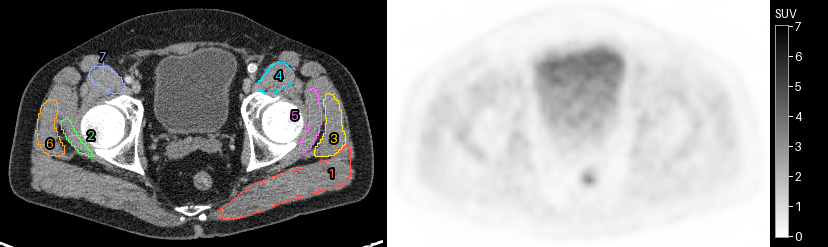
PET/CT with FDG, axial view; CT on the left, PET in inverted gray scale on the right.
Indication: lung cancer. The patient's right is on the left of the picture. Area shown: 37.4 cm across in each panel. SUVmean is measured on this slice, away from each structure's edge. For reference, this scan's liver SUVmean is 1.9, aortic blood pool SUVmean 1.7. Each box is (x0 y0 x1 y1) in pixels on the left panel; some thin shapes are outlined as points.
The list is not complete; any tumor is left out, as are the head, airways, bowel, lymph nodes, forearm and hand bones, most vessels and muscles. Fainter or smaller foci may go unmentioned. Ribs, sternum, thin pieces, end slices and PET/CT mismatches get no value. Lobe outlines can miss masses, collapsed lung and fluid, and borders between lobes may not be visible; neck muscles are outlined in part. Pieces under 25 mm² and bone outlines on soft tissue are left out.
Pelvic level.
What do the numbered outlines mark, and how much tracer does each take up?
1: left gluteus maximus, SUVmean 0.7
2: right gluteus minimus
3: left gluteus medius, SUVmean 0.9
4: left iliopsoas, SUVmean 0.9
5: left gluteus minimus, SUVmean 0.9
6: right gluteus medius, SUVmean 1.0
7: right iliopsoas, SUVmean 1.0
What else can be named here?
Urinary bladder: (154 51 232 133); peak SUV 4.0 in this picture
Left external iliac or femoral artery: (248 63 256 72)
Right external iliac or femoral artery: (125 76 131 82)
Left external iliac or femoral vein: (243 79 251 92)
Right external iliac or femoral vein: (131 80 141 92)
Right gluteus maximus: outline 40,154 86,173 131,183 164,208 171,221 158,224 93,199 43,189 34,178 35,160; SUVmean 0.6
Left hip bone around the acetabulum: (242 91 294 170); SUVmean 0.9
Right hip bone around the acetabulum: (97 96 142 173); SUVmean 0.9
Sacrum: (175 207 210 219)
Left femur: (260 99 304 143); SUVmean 0.7
Right femur: (80 102 125 148); SUVmean 0.5